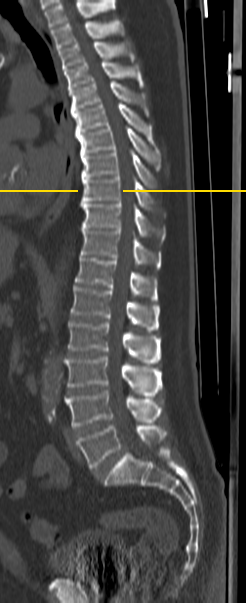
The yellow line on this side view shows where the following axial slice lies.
Level: T9.
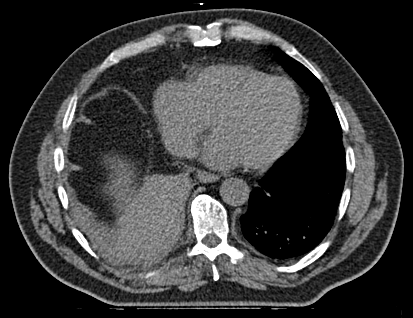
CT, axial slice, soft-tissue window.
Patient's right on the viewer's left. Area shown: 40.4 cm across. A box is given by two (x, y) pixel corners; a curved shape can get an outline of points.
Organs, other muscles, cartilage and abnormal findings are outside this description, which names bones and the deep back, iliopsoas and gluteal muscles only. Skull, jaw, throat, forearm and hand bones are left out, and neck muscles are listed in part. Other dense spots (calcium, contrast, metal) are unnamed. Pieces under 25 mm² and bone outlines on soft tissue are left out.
On this slice:
Part of T8: (213, 265)-(218, 278)
T9: (191, 195)-(242, 261)
Left rib 5: (288, 47)-(319, 77)
Left rib 6: (334, 102)-(347, 129)
Left rib 7: (347, 147)-(353, 171)
Left rib 8: (339, 188)-(349, 218)
Left rib 9: outline (325, 242) (329, 242) (326, 249) (310, 263) (295, 271) (279, 269) (280, 267) (292, 267) (298, 264) (305, 256)
Right rib 5: (108, 53)-(115, 61)
Right rib 6: (63, 95)-(76, 127)
Right rib 7: (54, 147)-(62, 171)
Right rib 8: (59, 187)-(67, 207)
Right rib 9: (73, 228)-(95, 255)
Sternum: (194, 28)-(219, 45)
Left paraspinal muscles: (219, 258)-(262, 278)
Right paraspinal muscles: (166, 258)-(209, 284)